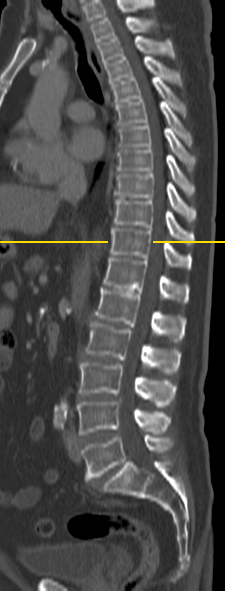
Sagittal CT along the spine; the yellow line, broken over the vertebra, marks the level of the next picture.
The line runs through the body of T11.
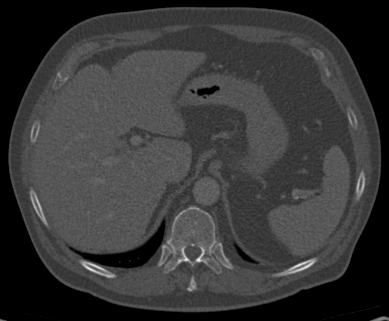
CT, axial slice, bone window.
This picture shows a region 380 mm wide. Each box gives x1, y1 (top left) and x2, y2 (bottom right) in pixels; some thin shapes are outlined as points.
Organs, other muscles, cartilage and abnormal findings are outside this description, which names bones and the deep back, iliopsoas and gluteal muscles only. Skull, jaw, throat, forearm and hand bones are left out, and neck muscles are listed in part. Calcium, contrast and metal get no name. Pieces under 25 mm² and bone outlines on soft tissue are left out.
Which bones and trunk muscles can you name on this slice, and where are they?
Part of T10: x1=188 y1=278 x2=194 y2=291. T11: x1=163 y1=207 x2=221 y2=272. The left rib 8 is at x1=346 y1=107 x2=356 y2=126. Left rib 9: x1=357 y1=168 x2=364 y2=198. The left rib 10 is at x1=274 y1=258 x2=318 y2=275. Left rib 11: x1=213 y1=243 x2=233 y2=269. Right rib 7 at x1=54 y1=74 x2=66 y2=84. Right rib 8 at x1=31 y1=119 x2=39 y2=141. The right rib 9 is at x1=29 y1=187 x2=47 y2=224. Right rib 10: x1=78 y1=259 x2=114 y2=277. Right rib 11: x1=159 y1=245 x2=170 y2=264. Left paraspinal muscles at x1=198 y1=270 x2=261 y2=292. Right paraspinal muscles: x1=123 y1=269 x2=188 y2=292.